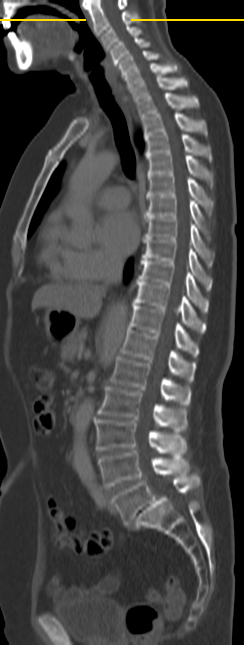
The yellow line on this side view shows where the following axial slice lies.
Level: C2.
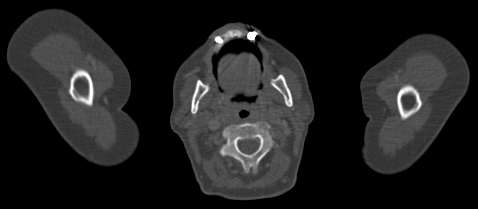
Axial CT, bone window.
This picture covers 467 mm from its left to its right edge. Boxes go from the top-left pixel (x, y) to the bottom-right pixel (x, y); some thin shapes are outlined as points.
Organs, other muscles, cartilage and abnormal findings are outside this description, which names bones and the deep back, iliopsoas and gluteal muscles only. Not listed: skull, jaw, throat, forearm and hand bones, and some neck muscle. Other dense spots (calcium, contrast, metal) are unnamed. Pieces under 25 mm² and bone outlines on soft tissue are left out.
| Structure | Location |
|---|---|
| C2 | (220, 121) to (271, 173) |
| left humerus | (396, 84) to (421, 120) |
| right humerus | (69, 68) to (94, 107) |